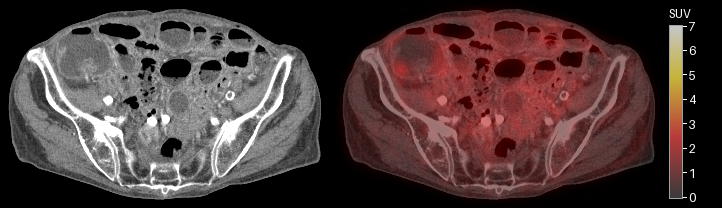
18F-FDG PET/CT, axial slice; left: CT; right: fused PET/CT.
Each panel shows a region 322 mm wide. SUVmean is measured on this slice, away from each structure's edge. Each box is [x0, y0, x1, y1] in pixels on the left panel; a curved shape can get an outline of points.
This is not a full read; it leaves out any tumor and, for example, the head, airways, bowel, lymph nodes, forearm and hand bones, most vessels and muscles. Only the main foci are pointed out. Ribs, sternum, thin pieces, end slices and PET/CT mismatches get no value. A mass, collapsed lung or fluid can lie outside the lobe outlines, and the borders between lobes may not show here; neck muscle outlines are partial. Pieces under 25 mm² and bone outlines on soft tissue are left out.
The slice passes through the pelvis.
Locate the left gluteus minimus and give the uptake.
Outline 294,66 301,67 302,74 293,103 278,119 263,125 282,102 289,72; SUVmean 0.9.
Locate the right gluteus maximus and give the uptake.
Outline 41,141 53,144 102,173 116,184 116,188 49,159; SUVmean 0.6.
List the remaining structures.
Right iliopsoas: [60, 77, 102, 111]; SUVmean 1.3
Left iliac vein: [218, 106, 231, 117]
Right ilium: outline 38,47 44,49 65,97 78,109 101,121 102,132 113,149 114,166 108,174 89,159 72,120 49,102 45,77 40,67 28,59 29,50; SUVmean 0.9
Right iliac artery: [103, 95, 111, 103]
Right gluteus minimus: outline 31,66 39,73 48,102 68,121 68,125 55,120 38,105 29,76; SUVmean 0.6
Left gluteus medius: outline 305,75 313,87 310,108 305,116 281,139 258,154 248,156 263,133 294,108; SUVmean 0.7
Right gluteus medius: outline 20,84 24,84 34,105 49,121 64,127 76,138 82,150 80,154 41,137 29,126 17,102; SUVmean 0.7
Left gluteus maximus: outline 292,135 296,140 284,156 264,168 225,180 232,172 249,161 267,155; SUVmean 0.6
Left iliac artery: [226, 90, 234, 100]
Left ilium: outline 285,55 290,55 291,60 281,102 261,121 247,151 220,176 215,171 215,149 226,126 262,100 275,66; SUVmean 0.9
Sacrum: outline 105,123 121,130 122,142 133,157 131,171 137,178 147,178 152,163 177,164 177,172 182,177 193,177 202,165 203,153 211,154 215,140 224,129 213,149 214,176 208,185 194,183 169,189 165,194 159,188 126,185 118,180 117,155 102,129; SUVmean 0.8
Left iliopsoas: [228, 67, 273, 111]; SUVmean 1.2
Right iliac vein: [106, 106, 114, 112]